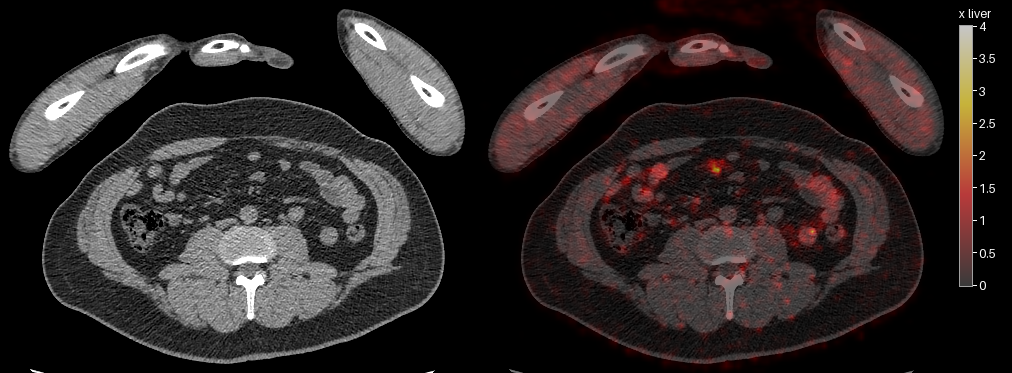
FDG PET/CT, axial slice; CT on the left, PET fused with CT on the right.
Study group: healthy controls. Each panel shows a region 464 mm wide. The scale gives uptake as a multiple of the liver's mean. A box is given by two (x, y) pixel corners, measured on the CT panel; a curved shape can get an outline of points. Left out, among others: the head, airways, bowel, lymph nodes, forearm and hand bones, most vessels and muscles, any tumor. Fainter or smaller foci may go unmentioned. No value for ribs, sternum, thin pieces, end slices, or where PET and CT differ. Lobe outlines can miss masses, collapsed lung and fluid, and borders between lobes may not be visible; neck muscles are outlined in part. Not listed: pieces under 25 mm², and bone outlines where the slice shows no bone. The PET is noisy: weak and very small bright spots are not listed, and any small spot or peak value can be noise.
Abdominal level.
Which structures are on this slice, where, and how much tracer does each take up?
Outlined structures:
Aorta: (239, 205)-(258, 224); mean uptake 0.2 times the liver's
Inferior vena cava: (222, 220)-(229, 224)
Left deep back muscles: (257, 274)-(331, 325); mean uptake 0.1 times the liver's
Right deep back muscles: (169, 283)-(245, 328); mean uptake 0.1 times the liver's
Left psoas: (275, 226)-(307, 268); mean uptake 0.2 times the liver's
Right psoas: (183, 228)-(219, 274); mean uptake 0.1 times the liver's
Vertebra: (235, 257)-(265, 264) and outline (240, 275) (248, 280) (260, 275) (264, 280) (254, 289) (253, 316) (251, 317) (248, 317) (248, 292) (244, 285) (237, 284) (237, 277)